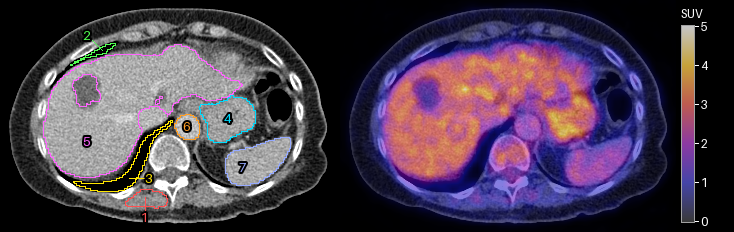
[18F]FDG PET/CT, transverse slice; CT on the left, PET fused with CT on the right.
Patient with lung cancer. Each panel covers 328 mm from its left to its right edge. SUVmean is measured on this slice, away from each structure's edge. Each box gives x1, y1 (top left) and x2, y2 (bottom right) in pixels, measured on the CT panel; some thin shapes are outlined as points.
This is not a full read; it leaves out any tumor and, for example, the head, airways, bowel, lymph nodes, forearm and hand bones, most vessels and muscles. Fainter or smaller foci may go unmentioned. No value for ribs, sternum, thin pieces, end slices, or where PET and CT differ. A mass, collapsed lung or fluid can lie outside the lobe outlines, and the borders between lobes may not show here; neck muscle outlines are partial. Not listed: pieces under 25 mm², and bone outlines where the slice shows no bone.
Level of the lung bases and upper abdomen.
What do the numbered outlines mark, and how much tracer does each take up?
1: right deep back muscles, SUVmean 1.2
2: right middle lobe
3: right lower lobe
4: stomach, SUVmean 3.2
5: liver, SUVmean 2.9
6: aorta, SUVmean 1.9
7: spleen, SUVmean 1.9
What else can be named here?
Right ventricle: x1=225 y1=57 x2=233 y2=62
Inferior vena cava: x1=139 y1=107 x2=166 y2=129; SUVmean 2.4
Left deep back muscles: x1=177 y1=184 x2=224 y2=206; SUVmean 1.1
Vertebra: x1=150 y1=135 x2=189 y2=171 and x1=156 y1=177 x2=187 y2=199; SUVmean 2.4
Right ribs: x1=71 y1=44 x2=92 y2=59 and x1=45 y1=72 x2=55 y2=85 and x1=39 y1=103 x2=44 y2=117 and x1=39 y1=140 x2=45 y2=156 and x1=59 y1=177 x2=79 y2=191 and x1=111 y1=187 x2=133 y2=198
Left ribs: x1=264 y1=47 x2=283 y2=66 and x1=290 y1=74 x2=301 y2=89 and x1=296 y1=103 x2=303 y2=119 and x1=293 y1=140 x2=301 y2=160 and x1=248 y1=181 x2=272 y2=196 and x1=210 y1=183 x2=226 y2=191